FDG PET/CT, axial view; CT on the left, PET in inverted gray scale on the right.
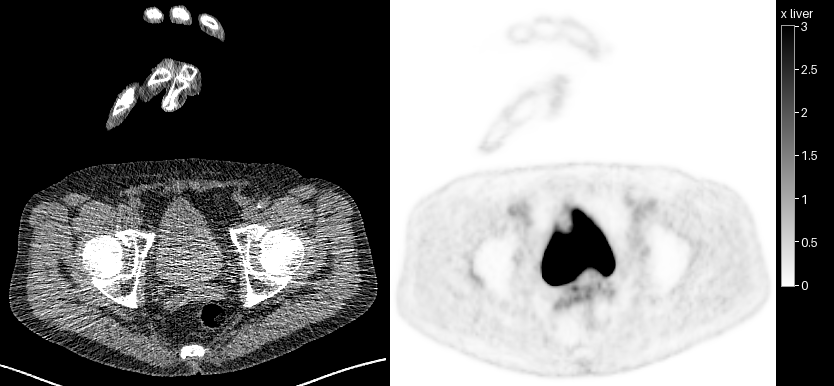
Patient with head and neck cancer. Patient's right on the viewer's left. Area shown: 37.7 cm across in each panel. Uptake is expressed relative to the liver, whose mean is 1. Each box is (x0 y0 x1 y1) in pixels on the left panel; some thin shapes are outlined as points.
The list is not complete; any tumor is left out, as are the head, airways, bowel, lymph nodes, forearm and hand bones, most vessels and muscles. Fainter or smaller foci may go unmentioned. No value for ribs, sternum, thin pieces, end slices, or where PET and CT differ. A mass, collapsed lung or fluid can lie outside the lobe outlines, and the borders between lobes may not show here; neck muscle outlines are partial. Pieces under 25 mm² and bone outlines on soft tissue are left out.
The slice passes through the pelvis.
| Structure | Location | Uptake |
|---|---|---|
| urinary bladder | (157 199 220 286) | peak over 3 x liver, where the scale ends |
| left external iliac or femoral artery | (257 199 268 209) | - |
| right external iliac or femoral artery | (117 204 128 214) | - |
| left external iliac or femoral vein | (242 205 256 220) | - |
| right external iliac or femoral vein | (129 212 142 224) | - |
| left gluteus maximus | outline 346,278 352,278 355,284 352,295 332,314 285,332 238,357 220,354 223,344 243,327 291,302 324,292 | mean uptake 0.3 times the liver's |
| right gluteus maximus | outline 34,282 57,298 87,307 132,332 154,339 167,350 167,363 155,365 44,320 31,305 | mean uptake 0.3 times the liver's |
| left gluteus medius | (313 242 347 289) | mean uptake 0.3 times the liver's |
| right gluteus medius | (27 233 70 295) | mean uptake 0.3 times the liver's |
| left gluteus minimus | (299 233 324 281) | mean uptake 0.3 times the liver's |
| right gluteus minimus | outline 66,249 90,282 91,289 78,285 72,277 61,258 | - |
| left iliopsoas | (257 196 302 226) | mean uptake 0.3 times the liver's |
| right iliopsoas | (80 202 124 228) | mean uptake 0.3 times the liver's |
| left hip bone around the acetabulum | (230 224 290 306) | mean uptake 0.3 times the liver's |
| right hip bone around the acetabulum | (92 230 153 306) | mean uptake 0.3 times the liver's |
| coccyx or lowest sacrum | (182 346 204 357) | - |
| left femur | (258 229 304 275) | mean uptake 0.1 times the liver's |
| right femur | (81 235 123 278) | mean uptake 0.1 times the liver's |